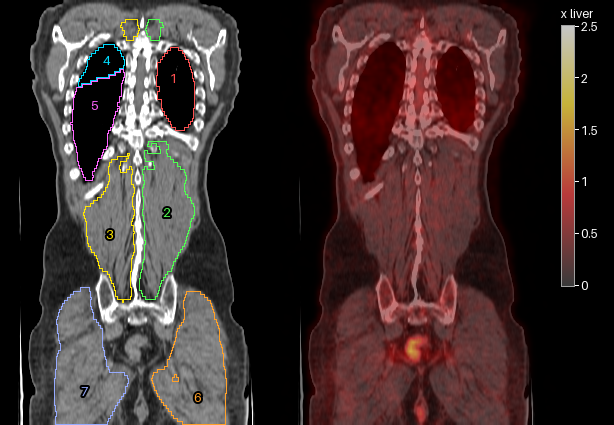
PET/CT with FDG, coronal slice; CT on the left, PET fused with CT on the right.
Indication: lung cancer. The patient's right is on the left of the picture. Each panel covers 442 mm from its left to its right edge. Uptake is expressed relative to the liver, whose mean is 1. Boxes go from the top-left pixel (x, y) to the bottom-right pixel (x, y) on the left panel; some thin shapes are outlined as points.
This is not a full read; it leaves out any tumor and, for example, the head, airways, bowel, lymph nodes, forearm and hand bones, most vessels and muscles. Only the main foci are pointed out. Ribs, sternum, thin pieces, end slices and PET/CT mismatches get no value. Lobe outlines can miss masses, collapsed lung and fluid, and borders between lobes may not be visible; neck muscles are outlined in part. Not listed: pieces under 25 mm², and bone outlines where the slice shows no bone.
The plane lies in the back part of the trunk.
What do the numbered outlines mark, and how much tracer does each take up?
1: left lower lobe, mean uptake 0.5 times the liver's
2: left deep back muscles, mean uptake 0.3 times the liver's
3: right deep back muscles, mean uptake 0.3 times the liver's
4: right upper lobe, mean uptake 0.4 times the liver's
5: right lower lobe, mean uptake 0.5 times the liver's
6: left gluteus maximus, mean uptake 0.3 times the liver's
7: right gluteus maximus, mean uptake 0.3 times the liver's
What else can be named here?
Left ilium: (161, 275) to (176, 321); mean uptake 0.5 times the liver's
Right ilium: (97, 275) to (114, 318); mean uptake 0.5 times the liver's
Sacrum: (107, 291) to (167, 324); mean uptake 0.5 times the liver's
Left scapula: outline (220, 31) (225, 31) (224, 43) (214, 49) (208, 59) (209, 68) (213, 75) (211, 90) (207, 56) (201, 49) (197, 49) (193, 40) (189, 40) (188, 34) (194, 37) (198, 47) (213, 47) (217, 43)
Right scapula: outline (54, 28) (60, 28) (61, 36) (68, 44) (80, 44) (81, 41) (85, 40) (87, 34) (88, 37) (90, 34) (89, 40) (86, 40) (83, 46) (77, 46) (76, 49) (72, 49) (69, 53) (66, 68) (62, 72) (62, 90) (60, 90) (59, 86) (59, 75) (68, 56) (66, 47) (62, 46) (61, 43) (56, 43) (54, 40)
Vertebrae (parts of 15 levels): (140, 19) to (143, 27) and (135, 31) to (149, 43) and (127, 44) to (157, 55) and (131, 56) to (136, 71) and (145, 56) to (149, 71) and (130, 75) to (135, 90) and (144, 78) to (148, 86) and (129, 94) to (133, 102) and (144, 94) to (148, 102) and (125, 106) to (135, 127) and (139, 106) to (154, 127) and (118, 128) to (156, 149) and (118, 144) to (125, 152) and (151, 147) to (156, 152) and (133, 150) to (141, 165) and (122, 162) to (125, 171) and (135, 169) to (140, 183) and (136, 187) to (139, 205) and (135, 206) to (140, 227) and (136, 228) to (142, 243) and (136, 244) to (141, 261) and (132, 262) to (137, 274); mean uptake 0.5 times the liver's
Right ribs: (89, 34) to (109, 46) and (117, 41) to (125, 49) and (77, 56) to (86, 68) and (126, 56) to (131, 65) and (125, 72) to (130, 83) and (70, 75) to (77, 86) and (66, 91) to (72, 99) and (123, 91) to (128, 99) and (120, 100) to (126, 115) and (64, 106) to (70, 115) and (113, 122) to (120, 133) and (62, 125) to (69, 133) and (65, 144) to (72, 152) and (104, 147) to (113, 158) and (70, 169) to (78, 180) and outline (101, 181) (102, 186) (99, 187) (99, 190) (96, 191) (94, 196) (90, 196) (89, 199) (85, 199) (85, 194) (87, 194) (88, 191) (91, 190) (91, 187) (96, 187) (97, 184) (101, 183)
Left ribs: (157, 44) to (166, 52) and (185, 50) to (198, 65) and (150, 59) to (156, 68) and (194, 72) to (202, 80) and (150, 72) to (155, 86) and (196, 87) to (204, 99) and (150, 91) to (156, 102) and (197, 103) to (204, 115) and (151, 106) to (162, 118) and (194, 119) to (202, 130) and outline (158, 122) (167, 125) (176, 134) (190, 134) (191, 137) (196, 137) (196, 149) (191, 149) (189, 144) (185, 140) (179, 140) (178, 136) (167, 136) (166, 133) (158, 133)